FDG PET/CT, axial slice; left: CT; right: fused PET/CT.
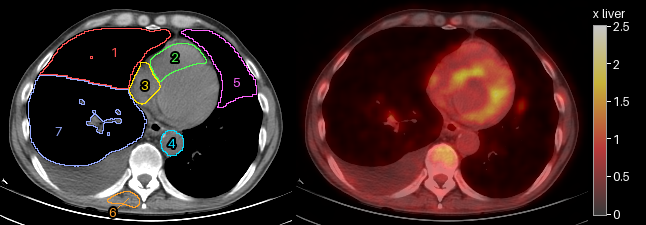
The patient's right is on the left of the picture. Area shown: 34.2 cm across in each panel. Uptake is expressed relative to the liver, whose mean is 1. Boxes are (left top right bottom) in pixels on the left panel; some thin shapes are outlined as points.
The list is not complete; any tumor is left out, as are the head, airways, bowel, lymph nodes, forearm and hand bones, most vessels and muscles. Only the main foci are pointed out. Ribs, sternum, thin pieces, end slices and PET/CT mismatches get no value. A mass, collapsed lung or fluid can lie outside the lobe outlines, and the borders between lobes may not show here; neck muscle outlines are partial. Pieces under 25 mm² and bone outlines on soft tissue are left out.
Thoracic level.
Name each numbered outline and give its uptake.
1: right middle lobe, mean uptake 0.2 times the liver's
2: right ventricle, mean uptake 0.8 times the liver's
3: right atrium, mean uptake 0.9 times the liver's
4: aorta, mean uptake 0.8 times the liver's
5: left upper lobe, mean uptake 0.2 times the liver's
6: right deep back muscles, mean uptake 0.6 times the liver's
7: right lower lobe, mean uptake 0.3 times the liver's
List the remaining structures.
Left lower lobe: (166 95 261 197); mean uptake 0.2 times the liver's
Myocardium: outline 206,63 218,73 219,99 204,120 187,124 182,118 200,113 212,98 214,85 211,75 207,71 201,71 185,79 167,81 162,87 162,81 176,71
Left atrium: (152 93 181 119); mean uptake 0.8 times the liver's
Left ventricle: (163 72 213 117); mean uptake 1.1 times the liver's
Left deep back muscles: (148 193 183 209); mean uptake 0.5 times the liver's
Sternum: (149 25 156 28)
Vertebrae (parts of two levels): (129 144 161 186) and (129 184 157 200); mean uptake 1.3 times the liver's
Right ribs: (38 53 51 70) and (22 84 32 101) and (23 119 28 139) and (32 157 56 188) and outline 128,169 130,176 119,190 106,196 98,195 118,182
Left ribs: (246 61 258 78) and (258 94 267 112) and (259 128 265 150) and (230 164 254 193) and outline 161,171 168,182 187,198 177,197 165,189 159,179 159,173